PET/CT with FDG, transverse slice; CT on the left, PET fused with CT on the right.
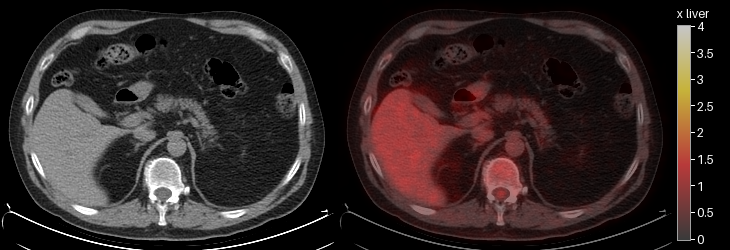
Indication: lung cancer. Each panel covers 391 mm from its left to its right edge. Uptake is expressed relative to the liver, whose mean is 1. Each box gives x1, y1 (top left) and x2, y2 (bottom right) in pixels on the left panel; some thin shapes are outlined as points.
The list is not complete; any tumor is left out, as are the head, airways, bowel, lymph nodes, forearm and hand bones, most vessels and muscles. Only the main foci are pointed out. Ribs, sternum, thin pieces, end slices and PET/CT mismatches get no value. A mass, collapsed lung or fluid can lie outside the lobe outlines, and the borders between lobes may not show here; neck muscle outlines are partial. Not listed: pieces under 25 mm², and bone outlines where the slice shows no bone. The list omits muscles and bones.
Abdomen.
| Structure | Location | Uptake |
|---|---|---|
| left adrenal gland | x1=196 y1=132 x2=204 y2=150 | - |
| right adrenal gland | x1=132 y1=141 x2=145 y2=151 | - |
| gallbladder | x1=73 y1=93 x2=99 y2=113 | - |
| liver | x1=32 y1=88 x2=128 y2=205 | mean uptake on this slice 1.1 times the whole liver's mean |
| pancreas | outline 160,93 194,99 213,125 217,132 214,135 217,136 202,136 201,123 189,109 163,112 156,108 156,97 | mean uptake 0.5 times the liver's |
| stomach | x1=129 y1=81 x2=153 y2=99 | mean uptake 0.8 times the liver's |
| aorta | x1=166 y1=137 x2=186 y2=156 | mean uptake 0.7 times the liver's |
| inferior vena cava | x1=133 y1=127 x2=155 y2=140 | mean uptake 0.7 times the liver's |
| portal and splenic vein | x1=120 y1=114 x2=141 y2=127 and x1=190 y1=116 x2=199 y2=128 | - |